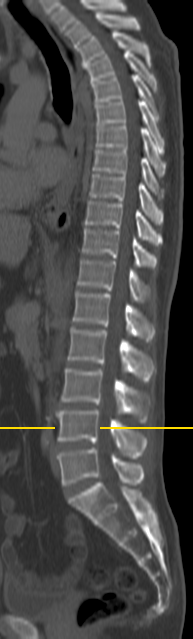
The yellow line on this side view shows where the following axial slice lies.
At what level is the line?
Level: L4.
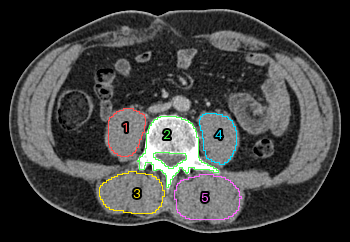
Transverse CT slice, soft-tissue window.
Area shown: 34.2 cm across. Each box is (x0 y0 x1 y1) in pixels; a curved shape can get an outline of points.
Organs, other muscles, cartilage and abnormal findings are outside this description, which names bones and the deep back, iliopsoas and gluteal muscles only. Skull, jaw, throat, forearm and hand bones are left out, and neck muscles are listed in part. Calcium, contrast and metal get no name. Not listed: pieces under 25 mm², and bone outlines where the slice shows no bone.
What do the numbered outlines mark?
1: right psoas
2: L4 vertebra
3: right deep back muscles
4: left psoas
5: left deep back muscles